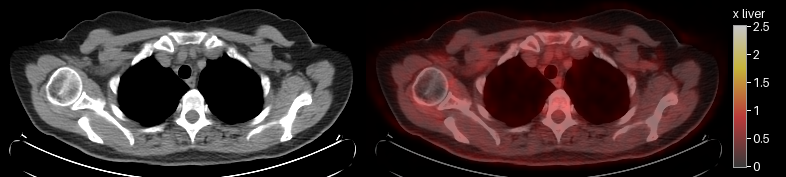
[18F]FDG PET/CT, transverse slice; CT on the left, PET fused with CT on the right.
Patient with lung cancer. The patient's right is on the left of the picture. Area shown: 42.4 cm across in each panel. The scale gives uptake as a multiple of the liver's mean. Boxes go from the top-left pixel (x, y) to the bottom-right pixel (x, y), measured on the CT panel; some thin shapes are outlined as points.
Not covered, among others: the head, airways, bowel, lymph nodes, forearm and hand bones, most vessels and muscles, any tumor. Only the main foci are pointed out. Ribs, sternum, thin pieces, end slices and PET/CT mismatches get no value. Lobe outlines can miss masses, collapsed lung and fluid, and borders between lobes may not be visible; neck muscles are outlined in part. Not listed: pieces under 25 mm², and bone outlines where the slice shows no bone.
The slice passes through the chest.
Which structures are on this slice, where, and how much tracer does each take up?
| Structure | Location | Uptake |
|---|---|---|
| left upper lobe | (199, 55) to (262, 123) | mean uptake 0.2 times the liver's |
| right upper lobe | (118, 56) to (188, 124) | mean uptake 0.2 times the liver's |
| left deep back muscles | (196, 127) to (221, 145) | mean uptake 0.4 times the liver's |
| right deep back muscles | (162, 126) to (187, 145) | mean uptake 0.4 times the liver's |
| left clavicle | (204, 35) to (223, 49) | - |
| right clavicle | (152, 36) to (173, 51) | mean uptake 0.6 times the liver's |
| right humerus | (45, 67) to (82, 106) | mean uptake 0.2 times the liver's |
| left scapula | outline (304, 91) (309, 92) (311, 101) (297, 109) (290, 138) (282, 140) (282, 126) (270, 126) (249, 137) (257, 127) (283, 115) (292, 101) | mean uptake 0.3 times the liver's |
| right scapula | outline (82, 92) (89, 96) (101, 96) (107, 112) (129, 131) (132, 141) (105, 116) (91, 109) (71, 108) and outline (85, 115) (88, 117) (90, 128) (101, 141) (91, 139) (79, 126) (78, 120) | mean uptake 0.5 times the liver's |
| sternum | (170, 32) to (206, 43) | - |
| vertebrae (parts of two levels) | (184, 90) to (200, 97) and (176, 98) to (212, 140) | - |
| right ribs | (132, 50) to (150, 65) and (111, 78) to (118, 93) and (176, 104) to (180, 113) and (113, 107) to (123, 119) and (146, 128) to (156, 131) | - |
| left ribs | (234, 53) to (249, 66) and (262, 78) to (268, 95) and (204, 104) to (210, 113) and (252, 109) to (267, 123) | - |